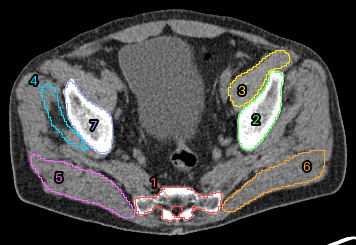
Transverse CT slice, soft-tissue window.
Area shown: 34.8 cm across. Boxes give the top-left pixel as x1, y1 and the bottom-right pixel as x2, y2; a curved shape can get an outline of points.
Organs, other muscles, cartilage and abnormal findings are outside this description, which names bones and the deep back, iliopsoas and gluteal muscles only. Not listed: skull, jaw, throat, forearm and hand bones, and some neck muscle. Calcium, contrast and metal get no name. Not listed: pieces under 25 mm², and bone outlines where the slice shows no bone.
Pelvis.
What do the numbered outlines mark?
1: sacrum
2: left ilium
3: left iliopsoas
4: right gluteus minimus
5: right gluteus maximus
6: left gluteus maximus
7: right ilium
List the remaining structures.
Left gluteus medius: x1=258 y1=73 x2=328 y2=165
Right gluteus medius: x1=21 y1=92 x2=63 y2=159
Left gluteus minimus: outline 293,72 303,75 300,105 277,139 269,143 267,136 287,103 287,80
Right iliopsoas: x1=51 y1=64 x2=114 y2=108